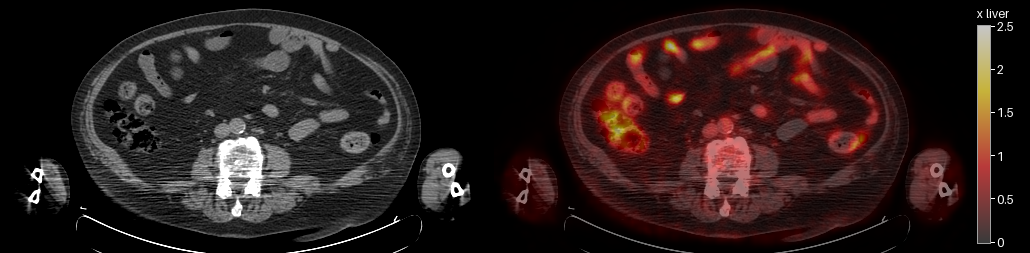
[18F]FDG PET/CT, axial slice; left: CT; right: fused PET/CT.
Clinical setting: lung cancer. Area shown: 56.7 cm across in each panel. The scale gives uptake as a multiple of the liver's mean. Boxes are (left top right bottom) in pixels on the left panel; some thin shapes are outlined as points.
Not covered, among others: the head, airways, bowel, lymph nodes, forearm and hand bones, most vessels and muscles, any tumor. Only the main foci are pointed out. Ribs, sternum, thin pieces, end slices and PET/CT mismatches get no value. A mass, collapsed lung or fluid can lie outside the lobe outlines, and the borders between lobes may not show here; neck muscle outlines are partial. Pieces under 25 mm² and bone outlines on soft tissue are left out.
Abdomen.
| Structure | Location | Uptake |
|---|---|---|
| aorta | (229 118 245 133) | - |
| inferior vena cava | (215 123 231 137) | - |
| left deep back muscles | (245 187 295 221) | mean uptake 0.3 times the liver's |
| right deep back muscles | (184 189 229 220) | mean uptake 0.3 times the liver's |
| left psoas | (266 146 288 177) | mean uptake 0.3 times the liver's |
| right psoas | (193 149 212 179) | mean uptake 0.3 times the liver's |
| vertebrae (parts of two levels) | (216 139 262 196) and (245 186 254 194) and (222 187 231 197) and (232 201 241 215) | mean uptake 0.7 times the liver's |
Further areas of uptake in the abdomen or pelvis: (180 43 185 48); peak uptake 2.4 times the liver's mean.